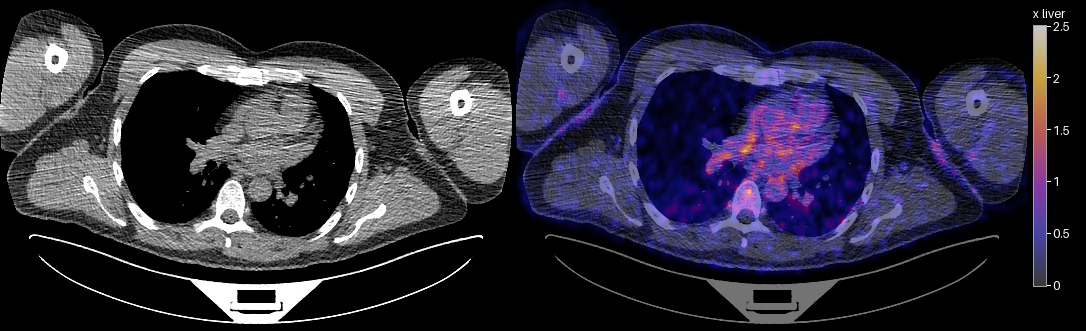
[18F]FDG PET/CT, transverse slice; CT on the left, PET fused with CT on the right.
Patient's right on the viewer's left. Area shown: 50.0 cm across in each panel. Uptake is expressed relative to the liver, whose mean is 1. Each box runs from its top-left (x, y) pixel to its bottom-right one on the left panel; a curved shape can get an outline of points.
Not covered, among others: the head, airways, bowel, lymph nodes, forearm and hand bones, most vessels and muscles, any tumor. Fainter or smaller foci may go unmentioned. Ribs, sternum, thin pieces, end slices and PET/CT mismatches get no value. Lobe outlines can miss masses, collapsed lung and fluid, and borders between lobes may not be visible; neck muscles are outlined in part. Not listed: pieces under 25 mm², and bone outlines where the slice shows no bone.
The slice passes through the chest.
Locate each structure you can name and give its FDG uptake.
Structures:
Left lower lobe: (252, 190) to (326, 235); mean uptake 0.5 times the liver's
Right lower lobe: (127, 166) to (229, 222); mean uptake 0.5 times the liver's
Right middle lobe: (138, 107) to (214, 166)
Left upper lobe: (284, 86) to (354, 217); mean uptake 0.3 times the liver's
Right upper lobe: (121, 72) to (238, 180); mean uptake 0.2 times the liver's
Left atrium: (238, 142) to (279, 167); mean uptake 0.9 times the liver's
Right atrium: (235, 107) to (245, 120)
Aorta: (242, 107) to (275, 137) and (247, 178) to (272, 202); mean uptake 0.8 times the liver's
Junction of the right ventricular outflow tract and the main pulmonary artery: (278, 96) to (308, 132); mean uptake 0.8 times the liver's
Left deep back muscles: (232, 233) to (268, 254); mean uptake 0.3 times the liver's
Right deep back muscles: (186, 229) to (223, 246); mean uptake 0.2 times the liver's
Left humerus: (449, 90) to (472, 115); mean uptake 0.2 times the liver's
Right humerus: (44, 44) to (67, 73); mean uptake 0.2 times the liver's
Left scapula: outline (381, 204) (384, 205) (385, 210) (380, 216) (365, 220) (356, 232) (347, 239) (335, 241) (336, 238) (346, 236) (352, 232) (363, 216) (371, 213)
Right scapula: outline (86, 176) (91, 177) (94, 181) (104, 208) (113, 217) (123, 221) (124, 224) (118, 223) (111, 218) (96, 198) (85, 189) (83, 180)
Sternum: (230, 66) to (265, 84)
Vertebrae (parts of two levels): outline (229, 181) (236, 181) (242, 188) (242, 217) (236, 209) (226, 208) (219, 218) (226, 224) (243, 221) (253, 231) (235, 229) (228, 232) (217, 226) (195, 231) (195, 224) (215, 217) (221, 187) and (226, 238) to (230, 246); mean uptake 1.0 times the liver's
Right ribs: (140, 68) to (156, 83) and (114, 121) to (120, 144) and (114, 164) to (122, 184) and (129, 204) to (157, 229)
Left ribs: (338, 95) to (350, 114) and (355, 150) to (362, 172) and (346, 184) to (356, 203) and (312, 213) to (339, 240)